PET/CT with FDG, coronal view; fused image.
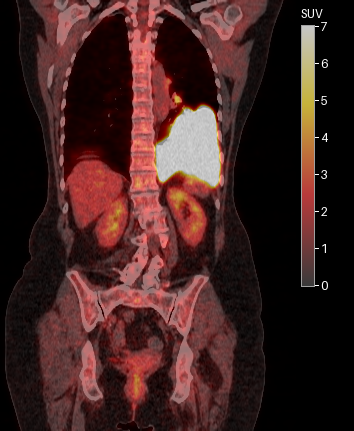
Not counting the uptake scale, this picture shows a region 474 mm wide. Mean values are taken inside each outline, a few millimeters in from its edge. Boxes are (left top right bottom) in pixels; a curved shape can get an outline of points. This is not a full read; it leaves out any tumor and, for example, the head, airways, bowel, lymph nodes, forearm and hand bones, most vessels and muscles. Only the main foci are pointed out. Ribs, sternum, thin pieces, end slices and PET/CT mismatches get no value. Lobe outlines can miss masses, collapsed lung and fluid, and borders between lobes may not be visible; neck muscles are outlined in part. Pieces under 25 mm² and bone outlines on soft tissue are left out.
The plane lies in the back part of the trunk.
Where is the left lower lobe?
Outline 176,92 185,99 191,110 184,110 183,113 177,115 169,138 157,143 160,127 166,119 168,111 175,109 177,103 181,102 181,97 and (213 114 216 126) and (170 88 174 96) and (215 139 216 145).
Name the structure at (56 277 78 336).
Right gluteus medius, SUVmean about 0.8.
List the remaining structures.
Left psoas: (167 216 176 265); SUVmean about 1.0
Right hip bone: (79 341 102 400); SUVmean about 1.5
Left gluteus maximus: (210 337 232 426); SUVmean about 0.8
Vertebrae (parts of 18 levels): (129 0 137 3) and (150 0 158 5) and (126 2 136 12) and (149 4 162 16) and (131 15 137 25) and (148 15 153 25) and (132 32 150 44) and (131 45 151 59) and (132 60 150 72) and (132 73 150 87) and (132 88 151 102) and (132 103 153 117) and (131 120 153 134) and (131 135 153 151) and (129 154 155 170) and (130 172 157 190) and (131 191 161 213) and (139 212 167 231) and (131 234 146 246) and (159 234 167 246) and (132 247 147 273) and (148 255 162 274) and outline 128,262 130,264 131,273 138,274 134,277 132,282 126,280 123,274 120,274 116,269 114,269 116,268 117,270 123,270 and (143 270 168 286); SUVmean about 2.2
Right clavicle: (85 0 97 6)
Right kidney: (95 197 127 246); SUVmean about 2.8, above the liver
Right lower lobe: (63 71 131 179); SUVmean about 0.5, well below the liver
Left kidney: (166 187 205 244); SUVmean about 3.0, above the liver
Left humerus: (223 4 241 25); SUVmean about 0.6
Right gluteus maximus: (37 311 70 428); SUVmean about 0.8
Liver: (67 161 122 228); SUVmean about 2.3
Right scapula: (57 2 89 46) and (48 66 52 85); SUVmean about 1.2
Spleen: (182 176 208 198); SUVmean about 2.2, similar to the liver
Right psoas: (126 217 133 233)
Right humerus: (54 0 67 12)
Left hip bone: outline 199,274 207,275 207,278 195,298 189,320 188,333 185,337 186,344 192,354 188,369 191,379 189,380 186,398 181,402 175,402 170,397 175,391 175,365 184,335 178,331 174,323 168,323 168,320 175,308 175,300 179,290 183,292 188,289 195,275; SUVmean about 1.6
Left gluteus medius: (194 283 221 344); SUVmean about 0.9
Right ribs: outline 117,2 120,2 123,5 119,6 118,8 115,8 105,16 99,18 101,13 105,9 113,6 and (125 17 130 21) and (82 32 90 38) and (128 32 131 38) and (129 43 130 50) and (71 54 75 63) and (65 67 70 76) and (63 81 66 91) and (60 99 64 110) and (60 118 64 126) and (60 135 63 145) and (60 156 62 166) and (60 180 63 188) and (62 202 66 213)
Right ilium: (65 270 103 331); SUVmean about 1.6
Left clavicle: (191 0 215 12); SUVmean about 0.7
Left scapula: (200 9 233 38) and (217 0 229 3); SUVmean about 1.2
Left upper lobe: (156 17 216 113); SUVmean about 0.4, well below the liver
Sacrum: (97 285 175 321); SUVmean about 1.5
Left ribs: (164 6 183 18) and (156 17 161 21) and (192 30 200 38) and (152 32 156 38) and (151 43 153 51) and (206 49 211 59) and (212 64 216 72) and (215 79 218 87) and (217 94 221 104) and (217 111 221 121) and (217 131 221 141) and (219 154 222 162) and (219 176 222 185) and (215 199 218 207)
Right upper lobe: (67 15 130 89); SUVmean about 0.4, well below the liver
Aorta: (152 64 169 121); SUVmean about 1.7, below the liver
On PET there is increased uptake at (173 193 182 200), (176 204 178 207) and (193 206 197 211), in or next to the left kidney (highest among them: peak SUV 4.6 in this picture). On PET there is increased uptake at (110 223 116 229) and (116 210 119 215), in or next to the right kidney (highest among them: peak SUV 4.7 in this picture).
An area of increased uptake lies in the chest, left of the midline, next to the left lower lobe and the left upper lobe, covering (154 105 220 186); peak over SUV 7, where the scale ends. There is a focus of increased uptake in the chest, left of the midline, next to the left lower lobe and the left upper lobe (peak SUV 4.8 in this picture), at (174 96 180 104).